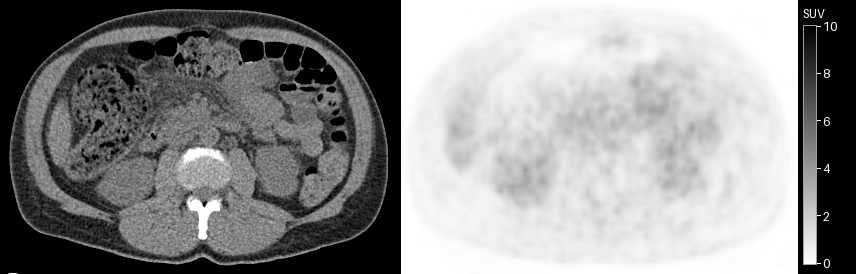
[18F]FDG PET/CT, transverse slice; CT on the left, PET in inverted gray scale on the right.
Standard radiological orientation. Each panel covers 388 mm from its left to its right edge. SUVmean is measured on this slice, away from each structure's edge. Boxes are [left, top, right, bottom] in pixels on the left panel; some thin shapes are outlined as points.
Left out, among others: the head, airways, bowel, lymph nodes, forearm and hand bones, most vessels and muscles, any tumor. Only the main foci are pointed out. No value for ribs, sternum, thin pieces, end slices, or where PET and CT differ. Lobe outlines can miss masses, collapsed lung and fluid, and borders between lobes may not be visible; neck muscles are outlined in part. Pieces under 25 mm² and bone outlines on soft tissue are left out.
Abdominal level.
[{"structure": "left kidney", "location": "[256, 146, 296, 196]", "uptake": "SUVmean 2.5"}, {"structure": "right kidney", "location": "[99, 157, 152, 204]", "uptake": "SUVmean 2.7"}, {"structure": "liver", "location": "[48, 100, 72, 164]", "uptake": "SUVmean 2.2"}, {"structure": "pancreas", "location": "[165, 108, 184, 121]"}, {"structure": "aorta", "location": "[199, 125, 218, 145]", "uptake": "SUVmean 2.1"}, {"structure": "inferior vena cava", "location": "[168, 131, 192, 144]"}, {"structure": "left deep back muscles", "location": "[210, 206, 279, 250]", "uptake": "SUVmean 0.9"}, {"structure": "right deep back muscles", "location": "[123, 210, 196, 252]", "uptake": "SUVmean 0.9"}, {"structure": "left psoas", "location": "[230, 151, 252, 195]", "uptake": "SUVmean 1.2"}, {"structure": "right psoas", "location": "[154, 153, 175, 198]", "uptake": "SUVmean 1.1"}, {"structure": "vertebrae (parts of two levels)", "location": "[184, 148, 219, 161] and [190, 200, 218, 238]"}]